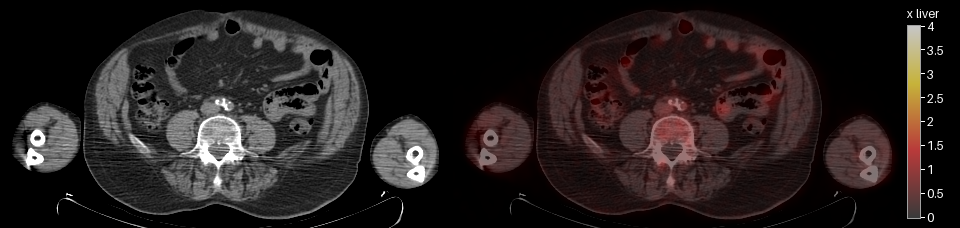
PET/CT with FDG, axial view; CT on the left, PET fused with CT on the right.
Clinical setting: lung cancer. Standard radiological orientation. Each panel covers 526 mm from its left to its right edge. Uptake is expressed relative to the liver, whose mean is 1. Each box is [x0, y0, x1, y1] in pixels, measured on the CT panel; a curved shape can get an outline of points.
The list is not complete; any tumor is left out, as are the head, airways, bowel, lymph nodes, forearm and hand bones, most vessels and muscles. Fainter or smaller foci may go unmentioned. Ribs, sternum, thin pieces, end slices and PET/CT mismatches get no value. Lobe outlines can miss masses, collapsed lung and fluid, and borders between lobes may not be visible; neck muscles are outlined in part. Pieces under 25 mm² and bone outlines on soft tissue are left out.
Level of the iliac crests.
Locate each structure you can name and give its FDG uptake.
Anatomy and uptake:
Left common iliac artery: [225, 102, 233, 110]
Right common iliac artery: [215, 97, 225, 106]
IVC: [201, 102, 218, 113]
Left paraspinal muscles: [224, 163, 274, 199]; about 0.2 x liver
Right paraspinal muscles: [164, 162, 212, 197]; about 0.2 x liver
Left psoas muscle: [246, 117, 273, 151]; about 0.3 x liver
Right psoas muscle: [168, 111, 195, 148]; about 0.2 x liver
Right iliac bone: [132, 137, 145, 150]
Vertebrae (parts of two levels): [182, 116, 255, 168] and [214, 176, 220, 185]; about 0.7 x liver